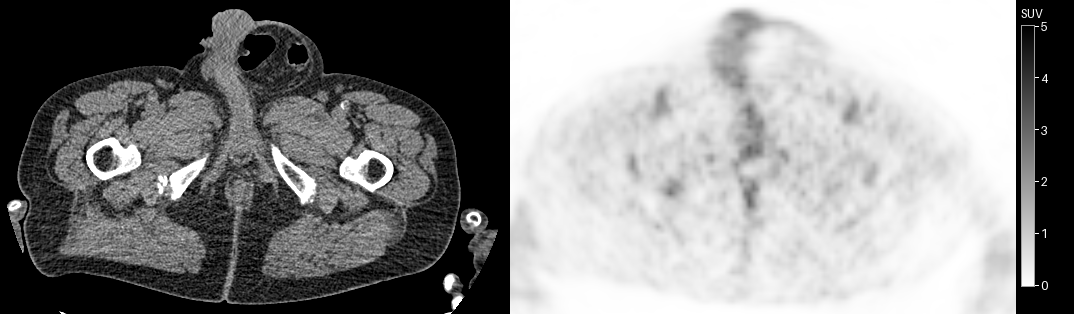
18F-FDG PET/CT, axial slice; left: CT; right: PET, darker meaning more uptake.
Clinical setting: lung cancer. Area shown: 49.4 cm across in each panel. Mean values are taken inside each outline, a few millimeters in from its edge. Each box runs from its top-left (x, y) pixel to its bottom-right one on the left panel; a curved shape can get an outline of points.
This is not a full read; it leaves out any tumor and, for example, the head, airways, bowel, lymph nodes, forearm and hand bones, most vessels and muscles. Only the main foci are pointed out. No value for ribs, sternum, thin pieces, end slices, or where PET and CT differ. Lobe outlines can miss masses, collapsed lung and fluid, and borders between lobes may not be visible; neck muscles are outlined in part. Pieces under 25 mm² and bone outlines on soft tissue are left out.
Pelvic level.
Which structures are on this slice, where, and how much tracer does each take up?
On this slice:
- Left gluteus maximus: (269, 211) to (399, 275); SUVmean 0.5
- Right gluteus maximus: (72, 204) to (200, 269); SUVmean 0.4
- Left inferior pubic (ischiopubic) ramus and ischium: (272, 146) to (315, 202); SUVmean 0.9
- Right ischium: (159, 158) to (205, 198); SUVmean 0.8
- Left femur: (340, 150) to (392, 190); SUVmean 0.8
- Right femur: (86, 138) to (140, 179); SUVmean 0.8